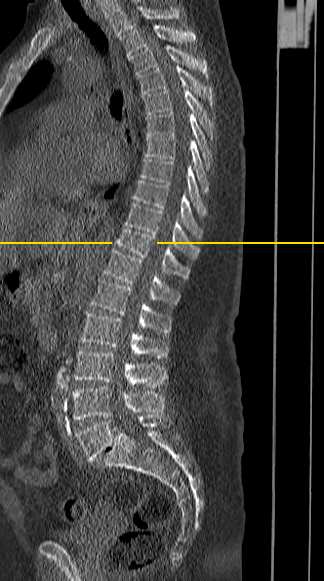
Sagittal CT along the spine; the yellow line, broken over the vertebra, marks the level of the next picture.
The line runs through the body of T11.
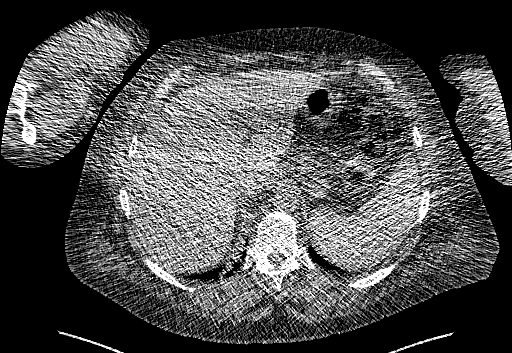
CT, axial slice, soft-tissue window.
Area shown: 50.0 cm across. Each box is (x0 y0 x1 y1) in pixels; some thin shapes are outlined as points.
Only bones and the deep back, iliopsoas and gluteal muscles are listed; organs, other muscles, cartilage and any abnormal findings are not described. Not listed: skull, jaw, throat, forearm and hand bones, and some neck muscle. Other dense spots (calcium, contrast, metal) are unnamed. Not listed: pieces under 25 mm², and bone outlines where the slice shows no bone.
| Structure | Location |
|---|---|
| part of T10 | (260 266 294 288) |
| T11 vertebra | (255 216 298 269) |
| left 8th rib | (414 128 421 145) |
| left 9th rib | (419 192 429 219) |
| left 10th rib | (349 268 392 287) |
| left 11th rib | (298 248 312 266) |
| right 8th rib | (129 138 136 155) |
| right 9th rib | (120 190 129 215) |
| right 10th rib | (146 260 186 289) |
| right 11th rib | (245 250 254 266) |
| right humerus | (8 84 36 144) |
| left deep back muscles | (283 274 338 311) |
| right deep back muscles | (206 274 271 314) |